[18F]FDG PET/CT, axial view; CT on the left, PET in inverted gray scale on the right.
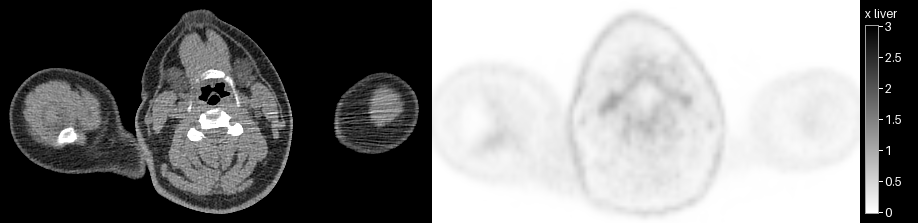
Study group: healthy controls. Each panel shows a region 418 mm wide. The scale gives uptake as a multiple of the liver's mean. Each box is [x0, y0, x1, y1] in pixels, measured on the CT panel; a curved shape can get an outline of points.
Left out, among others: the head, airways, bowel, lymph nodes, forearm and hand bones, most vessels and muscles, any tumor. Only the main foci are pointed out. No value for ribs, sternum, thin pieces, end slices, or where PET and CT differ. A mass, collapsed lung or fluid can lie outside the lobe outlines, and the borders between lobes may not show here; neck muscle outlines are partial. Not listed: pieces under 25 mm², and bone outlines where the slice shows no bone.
The slice passes through the middle of the neck.
| Structure | Location |
|---|---|
| right scapula | [58, 129, 76, 143] |
| cervical vertebrae (parts of two levels) | [199, 112, 242, 133] and [189, 128, 202, 139] and [192, 137, 200, 139] |